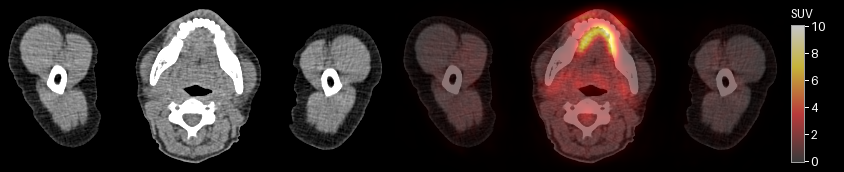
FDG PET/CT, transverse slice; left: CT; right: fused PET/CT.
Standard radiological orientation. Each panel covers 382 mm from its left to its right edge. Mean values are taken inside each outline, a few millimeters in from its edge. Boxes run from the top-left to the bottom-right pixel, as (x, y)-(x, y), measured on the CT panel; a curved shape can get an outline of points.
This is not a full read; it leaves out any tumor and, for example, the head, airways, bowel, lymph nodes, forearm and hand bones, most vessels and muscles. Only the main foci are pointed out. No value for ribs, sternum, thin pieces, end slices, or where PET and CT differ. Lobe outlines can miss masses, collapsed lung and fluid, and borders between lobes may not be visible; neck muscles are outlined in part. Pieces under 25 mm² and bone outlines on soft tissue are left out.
Level of the upper cervical spine.
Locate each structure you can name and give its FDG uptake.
[{"structure": "left humerus", "location": "(322, 68)-(340, 96)", "uptake": "SUVmean about 0.6"}, {"structure": "right humerus", "location": "(48, 65)-(66, 94)", "uptake": "SUVmean about 0.6"}, {"structure": "cervical vertebra", "location": "(168, 99)-(214, 135)", "uptake": "SUVmean about 2.1"}]
There is a focus of increased uptake at the level of the upper neck, over 4 cm in front of the spine, near the midline (peak SUV 9.1 in this picture), at (180, 12)-(223, 62). Focal uptake at the level of the upper neck, over 4 cm in front of the spine, left of the midline, at (214, 15)-(230, 31): peak SUV 4.4 in this picture. There is a focus of increased uptake at the level of the upper neck, left of the midline, in front of the spine (peak SUV 3.9 in this picture), at (224, 84)-(231, 94). There is a focus of increased uptake at the level of the upper neck, near the midline, in front of the spine (peak SUV 3.6 in this picture), at (180, 80)-(186, 86). Focal uptake at the level of the upper neck, right of the midline, in front of the spine, at (159, 82)-(163, 87): peak SUV 3.4 in this picture.